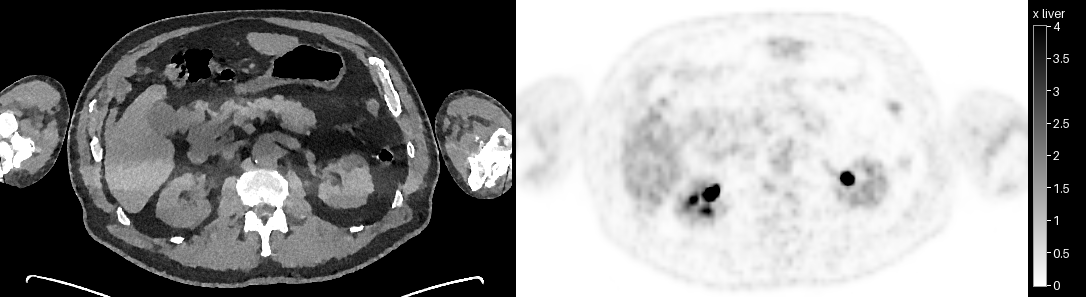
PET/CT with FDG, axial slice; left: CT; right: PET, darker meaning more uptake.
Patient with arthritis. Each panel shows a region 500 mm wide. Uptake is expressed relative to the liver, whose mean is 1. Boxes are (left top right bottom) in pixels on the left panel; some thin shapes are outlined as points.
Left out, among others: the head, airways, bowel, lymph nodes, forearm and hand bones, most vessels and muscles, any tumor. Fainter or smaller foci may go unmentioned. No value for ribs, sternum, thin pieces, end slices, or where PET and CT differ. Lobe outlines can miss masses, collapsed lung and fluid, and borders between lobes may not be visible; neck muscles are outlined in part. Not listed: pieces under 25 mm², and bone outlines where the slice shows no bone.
Abdominal level.
Anatomy and uptake:
- Gallbladder: (147 100 175 134); about 0.4 x liver
- Left kidney: (319 155 374 208); about 1.1 x liver
- Right kidney: (155 173 209 228); about 1.6 x liver
- Liver: (104 84 172 212) and (247 32 298 54); mean uptake on this slice 1.0 times the whole liver's mean
- Pancreas: (199 95 315 142); about 0.5 x liver
- Stomach with its contents: (238 41 344 91); about 0.1 x liver
- Aorta: (252 140 278 166); about 0.8 x liver
- IVC: (222 143 237 159)
- Portal or splenic vein: (244 107 263 117)
- Left paraspinal muscles: (272 221 348 263); about 0.2 x liver
- Right paraspinal muscles: (180 227 257 267); about 0.2 x liver
- Left psoas muscle: (286 173 307 207); about 0.2 x liver
- Right psoas muscle: (220 179 237 215); about 0.2 x liver
- Left humerus: (468 127 511 189); about 0.2 x liver
- Right humerus: (14 150 29 166)
- Vertebrae (parts of two levels): (238 170 287 232) and (242 210 254 232) and (250 216 280 255); about 0.6 x liver
- Right ribs: (91 136 102 160) and (117 207 128 223) and (171 237 182 243)
- Left ribs: (388 95 400 115) and (408 142 413 157) and (392 190 402 207) and (351 225 362 231)
On PET there is increased uptake at (324 171 338 185), in or next to the left kidney (peak above the display maximum of 4 x liver). Increased uptake in or close to the right kidney lies at (168 183 203 216); peak above the display maximum of 4 x liver.